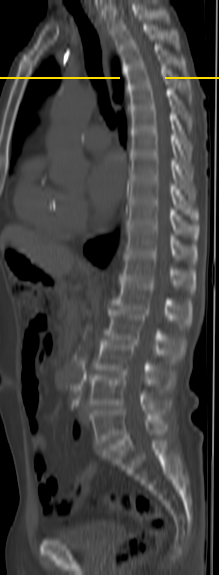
The yellow line on this side view shows where the following axial slice lies.
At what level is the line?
Level: T4.
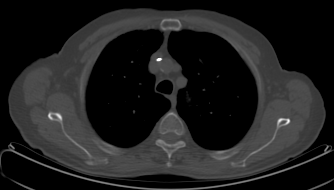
Axial CT, bone window.
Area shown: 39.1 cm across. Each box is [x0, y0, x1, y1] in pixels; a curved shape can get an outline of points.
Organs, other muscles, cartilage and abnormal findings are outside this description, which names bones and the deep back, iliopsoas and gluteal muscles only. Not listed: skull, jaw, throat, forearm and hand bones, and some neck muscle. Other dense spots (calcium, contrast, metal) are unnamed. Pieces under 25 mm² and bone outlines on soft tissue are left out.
Anatomy:
- T4: [159, 113, 183, 134] and [155, 140, 185, 157]
- Left rib 3: outline 232,43 237,45 246,54 255,67 259,77 260,91 251,69
- Left rib 4: [210, 147, 238, 159]
- Right rib 3: outline 108,37 110,38 104,43 91,63 81,100 80,86 85,65 89,63 90,59
- Right rib 4: [96, 140, 122, 154]
- Sternum: [160, 18, 181, 30]
- Left scapula: outline 281,117 289,119 289,122 276,131 273,139 268,144 251,154 246,159 244,165 235,165 232,163 241,161 250,153 267,143 275,132 277,120
- Right scapula: outline 51,111 58,112 61,115 63,128 72,139 94,157 105,158 106,161 88,162 87,154 66,136 60,123 49,119 48,113
- Left paraspinal muscles: [174, 150, 196, 165]
- Right paraspinal muscles: [141, 148, 165, 163]